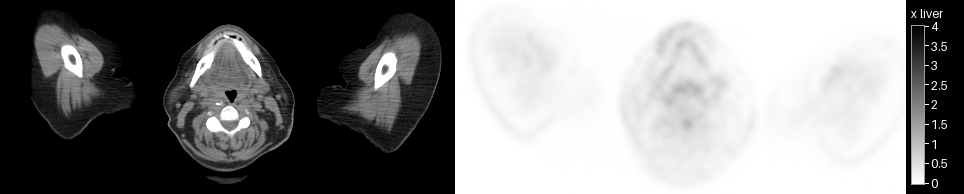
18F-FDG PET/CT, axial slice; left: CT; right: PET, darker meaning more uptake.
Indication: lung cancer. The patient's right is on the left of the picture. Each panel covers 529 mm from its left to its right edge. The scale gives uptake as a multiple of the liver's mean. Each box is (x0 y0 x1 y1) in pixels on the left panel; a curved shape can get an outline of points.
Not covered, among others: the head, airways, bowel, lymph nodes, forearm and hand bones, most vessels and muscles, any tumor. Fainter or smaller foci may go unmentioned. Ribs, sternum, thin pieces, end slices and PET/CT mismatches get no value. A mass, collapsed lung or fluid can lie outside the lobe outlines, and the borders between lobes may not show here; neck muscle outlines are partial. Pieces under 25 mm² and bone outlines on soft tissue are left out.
Level of the middle cervical spine.
The left humerus is at (375 52 396 86), mean uptake 0.5 times the liver's. Right humerus, (61 44 81 75), mean uptake 0.4 times the liver's. Cervical vertebrae (parts of two levels): (221 107 237 119) and (207 118 234 133) and (234 119 248 131) and (213 126 220 130).